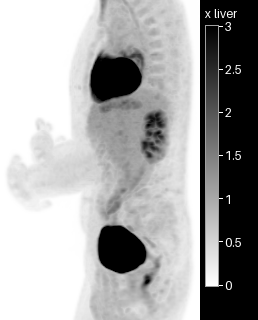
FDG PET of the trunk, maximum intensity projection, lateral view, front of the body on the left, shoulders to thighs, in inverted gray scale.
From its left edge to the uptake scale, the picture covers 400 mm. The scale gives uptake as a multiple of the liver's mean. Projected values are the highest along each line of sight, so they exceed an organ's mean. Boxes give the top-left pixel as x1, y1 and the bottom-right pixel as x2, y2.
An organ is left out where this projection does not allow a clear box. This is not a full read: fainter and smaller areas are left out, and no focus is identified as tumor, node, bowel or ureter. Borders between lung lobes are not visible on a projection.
From top to bottom:
Heart: x1=87 y1=48 x2=145 y2=103; peak above the display maximum of 3 x liver
Bladder: x1=96 y1=235 x2=146 y2=274; peak above the display maximum of 3 x liver
Kidney region: x1=137 y1=106 x2=167 y2=168; peak above the display maximum of 3 x liver
Further increased uptake at x1=142 y1=274 x2=150 y2=286 (peak above the display maximum of 3 x liver) lies outside the named organs, though on this projection it may overlap them. There is also increased uptake at x1=98 y1=224 x2=143 y2=244 on this projection (peak above the display maximum of 3 x liver).